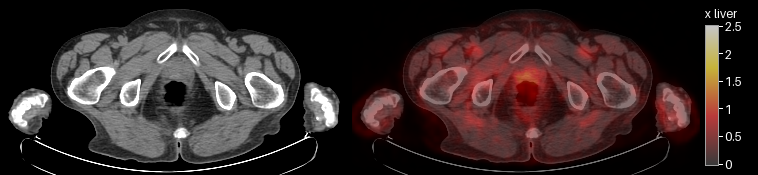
PET/CT with FDG, axial view; left: CT; right: fused PET/CT.
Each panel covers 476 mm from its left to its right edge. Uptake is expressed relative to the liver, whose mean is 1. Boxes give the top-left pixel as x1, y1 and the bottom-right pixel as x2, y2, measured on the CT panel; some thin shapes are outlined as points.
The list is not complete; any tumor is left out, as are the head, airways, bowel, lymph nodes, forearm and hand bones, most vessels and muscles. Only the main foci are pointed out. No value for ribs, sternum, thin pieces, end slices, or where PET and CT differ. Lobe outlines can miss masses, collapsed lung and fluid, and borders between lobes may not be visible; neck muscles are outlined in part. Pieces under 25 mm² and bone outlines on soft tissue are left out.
Pelvic level.
Left gluteus maximus x1=192 y1=111 x2=264 y2=154: mean uptake 0.3 times the liver's. The right gluteus maximus is at x1=90 y1=109 x2=162 y2=155, mean uptake 0.3 times the liver's. The left iliopsoas is at x1=246 y1=57 x2=260 y2=70. The right iliopsoas is at x1=92 y1=46 x2=111 y2=63, mean uptake 0.3 times the liver's. The left ischium is at x1=215 y1=81 x2=235 y2=109, mean uptake 0.3 times the liver's. Left pubic bone at x1=182 y1=45 x2=199 y2=65. Right ischium, x1=120 y1=79 x2=140 y2=106, mean uptake 0.4 times the liver's. The right pubic bone is at x1=157 y1=44 x2=176 y2=62. Coccyx or lowest sacrum: x1=174 y1=128 x2=186 y2=137. Left femur, x1=244 y1=72 x2=283 y2=108, mean uptake 0.2 times the liver's. Right femur x1=68 y1=67 x2=115 y2=104: mean uptake 0.3 times the liver's.